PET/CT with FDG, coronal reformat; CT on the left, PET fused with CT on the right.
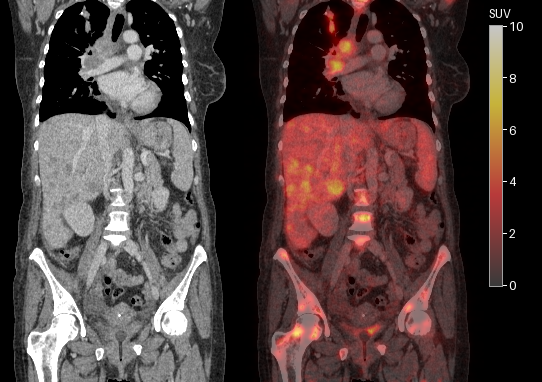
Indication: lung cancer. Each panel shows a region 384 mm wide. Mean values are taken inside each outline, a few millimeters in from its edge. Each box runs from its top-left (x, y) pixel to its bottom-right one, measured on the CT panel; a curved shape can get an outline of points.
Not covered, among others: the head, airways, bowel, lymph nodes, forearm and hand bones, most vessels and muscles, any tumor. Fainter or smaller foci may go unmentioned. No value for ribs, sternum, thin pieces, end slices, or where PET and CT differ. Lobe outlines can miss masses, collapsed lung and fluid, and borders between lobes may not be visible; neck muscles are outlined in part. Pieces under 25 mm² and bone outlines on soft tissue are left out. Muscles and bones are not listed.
The plane lies in the middle of the trunk.
[{"structure": "urinary bladder", "location": "(128, 321) to (142, 331) and (97, 323) to (102, 328)", "uptake": "peak SUV 5.0 in this picture"}, {"structure": "left kidney", "location": "(152, 186) to (168, 209)", "uptake": "SUVmean about 1.9"}, {"structure": "right kidney", "location": "(62, 199) to (93, 235)", "uptake": "SUVmean about 2.2"}, {"structure": "liver", "location": "(38, 114) to (102, 247) and (108, 121) to (123, 153) and (143, 120) to (148, 122)", "uptake": "SUVmean about 3.1"}, {"structure": "left lower lobe", "location": "outline (167, 101) (185, 106) (189, 130) (181, 120) (166, 117) (165, 115) (136, 118) (136, 116) (144, 116) (151, 113) (159, 103) (166, 103)", "uptake": "SUVmean about 0.4"}, {"structure": "right lower lobe", "location": "(39, 68) to (114, 120)", "uptake": "SUVmean about 0.6"}, {"structure": "right middle lobe", "location": "outline (56, 65) (78, 68) (79, 77) (85, 82) (80, 81) (64, 70) (53, 70) (52, 68) (48, 68)"}, {"structure": "left upper lobe", "location": "(127, 0) to (185, 105)", "uptake": "SUVmean about 0.4"}, {"structure": "right upper lobe", "location": "(44, 0) to (107, 68)", "uptake": "SUVmean about 0.5"}, {"structure": "pancreas", "location": "(145, 154) to (160, 184)", "uptake": "SUVmean about 1.6"}, {"structure": "spleen", "location": "(168, 119) to (192, 190)", "uptake": "SUVmean about 2.9"}, {"structure": "stomach", "location": "(132, 120) to (170, 150)", "uptake": "SUVmean about 2.2"}, {"structure": "myocardium", "location": "(132, 84) to (158, 112)", "uptake": "SUVmean about 0.9"}, {"structure": "left atrium", "location": "(101, 71) to (142, 100)", "uptake": "SUVmean about 1.3"}, {"structure": "left ventricle", "location": "(136, 92) to (143, 100)"}, {"structure": "aorta", "location": "(121, 146) to (133, 195) and (122, 30) to (137, 42)", "uptake": "SUVmean about 1.7"}, {"structure": "left iliac artery", "location": "(143, 263) to (150, 278)"}, {"structure": "left iliac vein", "location": "(122, 238) to (137, 255)", "uptake": "SUVmean about 1.4"}, {"structure": "left external iliac vein", "location": "(151, 284) to (157, 298)"}, {"structure": "right iliac vein", "location": "outline (101, 241) (106, 243) (106, 248) (93, 275) (92, 282) (87, 285) (87, 276) (94, 260) (94, 254)", "uptake": "SUVmean about 1.3"}, {"structure": "inferior vena cava", "location": "(94, 114) to (110, 186) and (104, 189) to (106, 194)", "uptake": "SUVmean about 2.3"}, {"structure": "portal and splenic vein", "location": "(141, 150) to (151, 164) and (159, 150) to (168, 156)"}, {"structure": "pulmonary artery", "location": "(88, 58) to (118, 73) and (127, 44) to (140, 59)", "uptake": "SUVmean about 1.1"}]
Increased uptake in or close to the urinary bladder lies at (124, 328) to (129, 332); peak SUV 6.0 in this picture.
Focal uptake in the chest, right of the midline, next to the pulmonary artery, at (85, 59) to (97, 70): peak SUV 7.1 in this picture. There is a focus of increased uptake in the right femur (peak SUV 6.9 in this picture), at (48, 326) to (57, 336). A focus of increased uptake lies in the chest, near the midline, at (95, 41) to (107, 52); peak SUV 6.6 in this picture. Focal uptake in the chest, right of the midline, at (85, 24) to (89, 31): peak SUV 4.9 in this picture. A focus of increased uptake lies in the chest, right of the midline, at (93, 54) to (95, 57); peak SUV 4.6 in this picture.
There is also increased uptake at (83, 181) to (98, 193) and (57, 180) to (65, 191) (highest among them: peak SUV 6.3 in this picture).